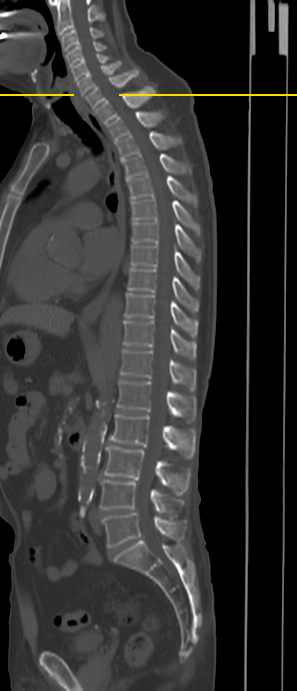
Sagittal CT along the spine; the yellow line, broken over the vertebra, marks the level of the next picture.
The line crosses the C7 vertebral body.
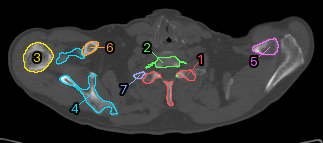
CT, axial slice, bone window.
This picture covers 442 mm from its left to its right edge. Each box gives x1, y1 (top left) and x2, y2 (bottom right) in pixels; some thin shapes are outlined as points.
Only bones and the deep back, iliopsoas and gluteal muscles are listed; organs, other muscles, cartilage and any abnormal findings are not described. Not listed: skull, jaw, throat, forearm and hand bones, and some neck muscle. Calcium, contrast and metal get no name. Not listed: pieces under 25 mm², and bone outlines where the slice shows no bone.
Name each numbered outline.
1: T1 vertebra
2: C7 vertebra
3: right humerus
4: right scapula
5: left clavicle
6: right clavicle
7: right 1st rib
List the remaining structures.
Part of C6: x1=163 y1=51 x2=171 y2=52
Left 1st rib: x1=193 y1=69 x2=205 y2=74
Left scapula: outline 288,34 295,40 301,51 302,63 265,91 267,83 282,61 281,40
Left deep back muscles: x1=174 y1=80 x2=195 y2=105
Right deep back muscles: x1=143 y1=82 x2=163 y2=105